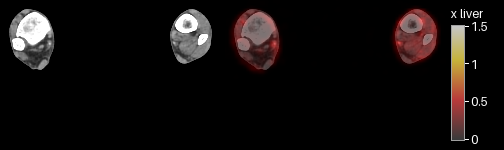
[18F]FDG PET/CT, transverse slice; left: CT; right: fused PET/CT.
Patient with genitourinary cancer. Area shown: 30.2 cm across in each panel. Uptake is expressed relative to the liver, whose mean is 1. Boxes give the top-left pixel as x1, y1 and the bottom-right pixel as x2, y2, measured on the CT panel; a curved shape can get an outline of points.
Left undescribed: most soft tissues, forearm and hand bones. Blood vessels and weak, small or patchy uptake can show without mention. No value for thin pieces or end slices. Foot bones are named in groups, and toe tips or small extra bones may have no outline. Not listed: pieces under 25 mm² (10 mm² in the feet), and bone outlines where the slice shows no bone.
Lower legs.
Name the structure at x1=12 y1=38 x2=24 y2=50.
Right fibula, about 0.1 x liver.
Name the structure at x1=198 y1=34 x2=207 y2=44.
Left fibula.
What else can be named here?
Left tibia: x1=175 y1=14 x2=197 y2=32; about 0.1 x liver
Right tibia: x1=16 y1=12 x2=49 y2=44; about 0.1 x liver